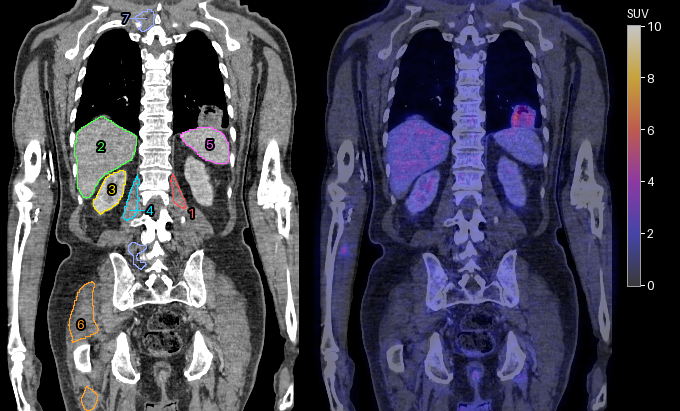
[18F]FDG PET/CT, coronal reformat; left: CT; right: fused PET/CT.
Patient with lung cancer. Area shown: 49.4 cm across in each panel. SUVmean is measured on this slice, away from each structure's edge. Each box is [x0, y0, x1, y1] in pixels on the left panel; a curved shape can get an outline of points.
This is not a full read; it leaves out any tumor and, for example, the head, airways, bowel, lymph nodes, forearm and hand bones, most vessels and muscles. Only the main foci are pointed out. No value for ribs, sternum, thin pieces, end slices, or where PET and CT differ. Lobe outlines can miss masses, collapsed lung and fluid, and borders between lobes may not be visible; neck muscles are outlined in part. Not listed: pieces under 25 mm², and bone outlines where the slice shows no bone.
The plane lies in the back part of the trunk.
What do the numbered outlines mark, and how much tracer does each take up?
1: left psoas muscle, mean SUV 0.8
2: liver, mean SUV 2.4
3: right kidney, mean SUV 2.4, similar to the liver
4: right psoas muscle, mean SUV 0.8
5: spleen, mean SUV 1.9, below the liver
6: right gluteus maximus, mean SUV 0.6
7: right paraspinal muscles, mean SUV 1.0
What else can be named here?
Left kidney: [185, 156, 212, 205]; mean SUV 1.9, below the liver
Lower lobe of the left lung: [172, 31, 226, 132] and [204, 109, 214, 113]; mean SUV 0.6, well below the liver
Lower lobe of the right lung: [76, 34, 140, 133]; mean SUV 0.5, well below the liver
Upper lobe of the right lung: outline 114,29 122,29 125,33 98,47 89,59 98,39
Left paraspinal muscles: [165, 224, 196, 265] and [161, 11, 177, 32]; mean SUV 0.8
Left gluteus maximus: [215, 275, 249, 408]; mean SUV 0.6
Left gluteus medius: [203, 258, 217, 293]; mean SUV 0.7
Right gluteus medius: [98, 259, 113, 313]; mean SUV 0.8
Left iliac bone: [183, 249, 205, 306]; mean SUV 1.6
Left pelvic bone: [185, 331, 212, 379]; mean SUV 1.1
Right iliac bone: [109, 252, 134, 309]; mean SUV 1.7
Right pelvic bone: [112, 333, 139, 383]; mean SUV 1.1
Sacrum: [130, 274, 190, 306]; mean SUV 1.1
Right femur: [73, 344, 90, 371]; mean SUV 0.5
Left humerus: [257, 139, 289, 204]; mean SUV 0.5
Right humerus: [15, 139, 40, 200]; mean SUV 0.5
Left scapula: outline 204,1 207,13 225,24 228,35 238,42 239,46 234,50 229,50 227,47 226,29 224,26 214,18 207,18 204,9 199,6 199,3; mean SUV 0.9
Right scapula: outline 94,6 103,6 106,9 99,13 97,18 81,32 78,38 76,54 69,59 65,56 66,51 76,46 79,31 98,15 98,11
Vertebrae (parts of 16 levels): [157, 4, 160, 10] and [155, 14, 159, 23] and [137, 22, 139, 26] and [147, 26, 164, 36] and [141, 36, 153, 43] and [159, 37, 171, 44] and [145, 54, 165, 68] and [144, 71, 167, 83] and [141, 86, 167, 99] and [141, 102, 169, 115] and [138, 117, 170, 131] and [138, 132, 170, 148] and [140, 151, 170, 168] and [138, 170, 169, 188] and [141, 191, 167, 203] and [129, 210, 171, 241] and [180, 217, 184, 221] and [140, 232, 145, 243] and [166, 232, 170, 239] and [147, 241, 163, 258] and [145, 260, 167, 271]; mean SUV 1.8
Right ribs: [97, 21, 123, 31] and [129, 33, 139, 40] and [83, 44, 93, 57] and [141, 48, 146, 59] and [142, 65, 144, 71] and [79, 67, 85, 79] and [76, 87, 80, 100] and [70, 109, 76, 121] and [70, 132, 73, 145] and [73, 164, 76, 175] and [79, 195, 81, 203]
Left ribs: [191, 21, 208, 29] and [172, 34, 185, 41] and [211, 41, 222, 56] and [165, 49, 171, 59] and [219, 63, 226, 76] and [166, 64, 169, 72] and [224, 84, 228, 96] and [227, 105, 231, 115] and [230, 127, 234, 140] and [230, 154, 233, 165] and [227, 187, 231, 196]
There is a focus of increased uptake in the chest, left of the midline, next to the lower lobe of the left lung (SUV up to 5.4 here), at [199, 108, 217, 123].